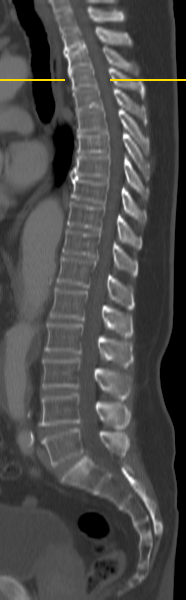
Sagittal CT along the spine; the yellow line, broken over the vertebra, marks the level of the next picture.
Level: T4.
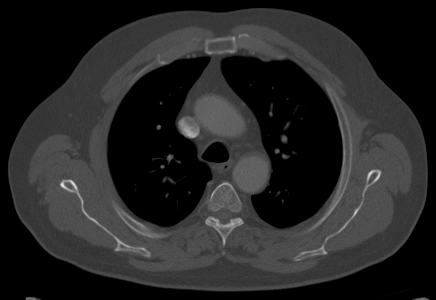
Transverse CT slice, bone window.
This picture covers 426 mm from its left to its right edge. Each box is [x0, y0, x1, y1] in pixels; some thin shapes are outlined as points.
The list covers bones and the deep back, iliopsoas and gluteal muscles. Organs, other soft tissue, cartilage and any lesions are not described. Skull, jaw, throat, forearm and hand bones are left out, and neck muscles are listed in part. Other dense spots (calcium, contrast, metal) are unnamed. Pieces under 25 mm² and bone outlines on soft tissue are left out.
The T4 vertebra is at [209, 182, 240, 210] and outline 207,218 220,224 228,224 236,219 242,219 243,223 233,227 226,236 225,243 223,243 220,233 214,227 206,224. Left rib 4: outline 327,87 336,95 348,124 351,166 336,206 316,227 304,232 329,209 337,194 343,169 343,135. Right rib 3: [136, 65, 151, 77]. Right rib 4: outline 115,205 130,218 145,225 153,232 168,235 149,237 135,231 118,214. The sternum is at [205, 37, 235, 54]. The left scapula is at outline 373,169 380,170 378,179 365,191 356,214 344,228 326,241 326,252 296,259 300,252 319,248 328,236 351,217 361,201 367,174. The right scapula is at outline 64,179 75,183 83,207 91,217 124,243 144,247 150,254 116,250 114,238 84,214 80,200 74,193 61,187 60,182. Left paraspinal muscles at [230, 230, 259, 252]. Right paraspinal muscles: [187, 230, 219, 254].